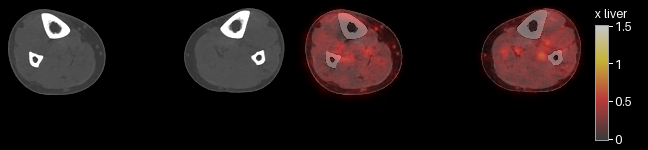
PET/CT with FDG, transverse slice (bone window); CT on the left, PET fused with CT on the right.
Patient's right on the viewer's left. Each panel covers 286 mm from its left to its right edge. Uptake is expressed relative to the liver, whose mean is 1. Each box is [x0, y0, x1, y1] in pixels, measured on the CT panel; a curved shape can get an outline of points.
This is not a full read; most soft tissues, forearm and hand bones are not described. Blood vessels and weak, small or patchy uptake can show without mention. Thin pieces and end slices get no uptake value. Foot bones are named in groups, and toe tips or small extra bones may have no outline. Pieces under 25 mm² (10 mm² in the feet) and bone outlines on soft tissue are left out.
Lower legs.
Structures:
- Left fibula: [252, 49, 266, 64]
- Right fibula: [29, 51, 42, 67]
- Left tibia: [221, 9, 251, 39]; mean uptake 0.1 times the liver's
- Right tibia: [41, 11, 69, 39]; mean uptake 0.1 times the liver's